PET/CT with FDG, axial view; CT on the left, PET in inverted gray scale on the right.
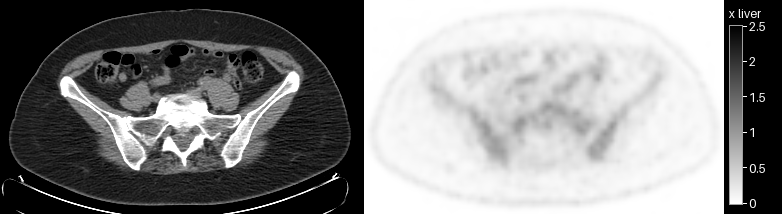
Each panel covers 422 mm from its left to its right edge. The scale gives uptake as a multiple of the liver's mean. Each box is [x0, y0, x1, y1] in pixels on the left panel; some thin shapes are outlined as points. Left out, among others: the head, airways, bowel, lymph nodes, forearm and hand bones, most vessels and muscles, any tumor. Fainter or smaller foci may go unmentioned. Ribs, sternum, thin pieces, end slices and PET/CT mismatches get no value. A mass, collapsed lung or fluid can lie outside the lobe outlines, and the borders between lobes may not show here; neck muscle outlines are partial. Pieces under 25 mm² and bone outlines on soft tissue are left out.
Pelvis.
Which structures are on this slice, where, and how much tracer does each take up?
The left iliac artery is at [198, 78, 209, 89]. Right iliac artery: [153, 78, 166, 86]. Left iliac vein: [187, 89, 200, 98]. Right iliac vein at [151, 93, 159, 101]. Left paraspinal muscles [190, 150, 218, 170]: about 0.3 x liver. Right paraspinal muscles, [146, 153, 179, 173], about 0.3 x liver. The left gluteus maximus is at [250, 145, 260, 153]. The right gluteus maximus is at [100, 143, 118, 160]. Left gluteus medius outline 287,94 292,95 288,108 266,134 254,139 253,133 259,121: about 0.2 x liver. Right gluteus medius, outline 69,100 77,101 101,118 109,128 113,141 106,139 91,126 70,105, about 0.3 x liver. Left psoas muscle, [206, 80, 236, 108], about 0.4 x liver. Left iliopsoas muscle: [243, 94, 267, 112]. Right psoas muscle, [122, 83, 150, 109], about 0.4 x liver. Right iliacus muscle: outline 85,92 119,110 122,114 114,113 100,107 91,101. The left iliac bone is at outline 291,72 298,76 296,90 282,96 260,116 252,128 240,159 227,167 222,151 230,137 246,116 270,98, about 0.8 x liver. The right iliac bone is at outline 64,77 69,77 80,92 102,110 126,118 127,132 144,151 145,158 138,169 127,164 110,126 97,112 80,101 63,95 61,80, about 0.8 x liver. Sacrum, outline 167,102 178,105 196,102 212,115 238,115 240,120 233,127 224,127 212,139 204,137 201,146 186,156 184,165 174,151 163,149 163,145 170,138 175,147 184,153 202,132 196,124 181,127 169,124 154,142 147,144 126,123 129,117 152,116 160,104, about 0.7 x liver.